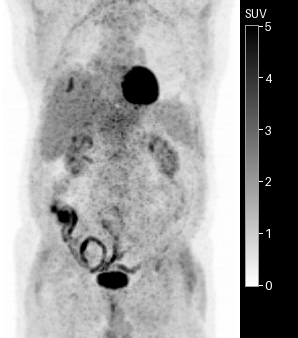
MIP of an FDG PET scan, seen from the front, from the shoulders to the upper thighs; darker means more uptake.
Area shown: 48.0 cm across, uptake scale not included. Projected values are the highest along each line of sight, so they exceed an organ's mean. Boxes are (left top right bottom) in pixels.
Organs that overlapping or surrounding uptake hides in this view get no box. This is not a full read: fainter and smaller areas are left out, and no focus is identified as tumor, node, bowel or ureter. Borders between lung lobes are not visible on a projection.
[{"structure": "heart", "location": "(94 61 160 110)", "uptake": "peak above SUV 5, the top of the scale"}, {"structure": "liver", "location": "(38 70 151 171)", "uptake": "projected value about SUV 2.4"}, {"structure": "spleen", "location": "(147 100 198 162)", "uptake": "projected value about SUV 1.8"}, {"structure": "right kidney", "location": "(60 125 99 182)", "uptake": "peak SUV 4.2 in this picture"}, {"structure": "left kidney", "location": "(144 131 181 182)", "uptake": "peak SUV 4.3 in this picture"}, {"structure": "urinary bladder", "location": "(95 268 129 291)", "uptake": "peak above SUV 5, the top of the scale"}]
There is a focus of increased uptake over the right lower lobe (peak SUV 4.5 in this picture), at (65 77 74 92). Focal uptake over the right lower lobe, at (81 80 89 88): peak SUV 3.5 in this picture.
Further areas of uptake project over the abdomen or pelvis at (50 205 78 234), (79 238 89 255) and (106 250 117 266); brightest of these: peak above SUV 5, the top of the scale.